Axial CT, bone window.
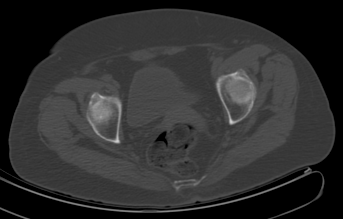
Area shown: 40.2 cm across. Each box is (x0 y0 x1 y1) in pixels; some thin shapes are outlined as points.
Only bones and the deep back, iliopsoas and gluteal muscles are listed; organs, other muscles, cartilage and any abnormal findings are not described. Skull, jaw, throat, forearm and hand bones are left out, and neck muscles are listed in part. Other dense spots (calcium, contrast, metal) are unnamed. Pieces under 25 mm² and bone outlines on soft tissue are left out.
The slice passes through the pelvis.
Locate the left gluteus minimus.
At (254 65 272 111).
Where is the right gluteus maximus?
At (53 145 164 190).
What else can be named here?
Right ilium and acetabulum: (87 92 120 143)
Left femur: (230 84 241 95)
Coccyx or lowest sacrum: (173 176 204 189)
Right iliopsoas: (69 78 114 95)
Right gluteus minimus: outline 67,101 91,128 95,137 81,132 69,120 64,109
Left gluteus medius: (268 66 294 113)
Right gluteus medius: (39 107 74 145)
Left gluteus maximus: outline 290,108 293,111 293,124 281,142 226,176 214,175 217,163 226,152 277,114
Left iliopsoas: (218 48 258 73)
Left ilium and acetabulum: (216 69 256 124)